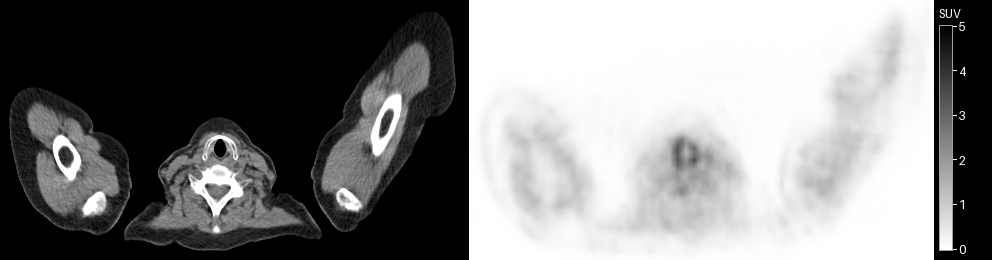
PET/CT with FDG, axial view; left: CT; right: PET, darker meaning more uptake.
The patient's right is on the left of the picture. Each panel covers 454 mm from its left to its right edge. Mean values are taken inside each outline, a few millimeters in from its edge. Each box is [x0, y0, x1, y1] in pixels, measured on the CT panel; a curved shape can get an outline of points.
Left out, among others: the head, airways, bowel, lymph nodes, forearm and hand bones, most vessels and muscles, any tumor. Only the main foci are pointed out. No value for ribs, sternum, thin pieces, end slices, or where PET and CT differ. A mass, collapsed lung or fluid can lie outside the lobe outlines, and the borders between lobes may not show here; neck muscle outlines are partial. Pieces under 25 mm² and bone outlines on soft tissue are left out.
Level of the middle cervical spine.
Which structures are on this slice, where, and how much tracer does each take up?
| Structure | Location | Uptake |
|---|---|---|
| left paraspinal muscles (part) | [223, 206, 247, 227] | mean SUV 1.0 |
| right paraspinal muscles (part) | [185, 204, 205, 224] | mean SUV 1.1 |
| left humerus | [370, 91, 401, 156] | mean SUV 1.0 |
| right humerus | [53, 135, 80, 181] | mean SUV 0.6 |
| left scapula | [337, 189, 359, 210] | - |
| right scapula | [83, 193, 104, 214] | - |
| cervical vertebra | outline 215,166 217,169 213,172 217,175 223,173 220,168 225,168 235,175 233,178 238,183 249,181 241,189 242,194 230,197 215,216 206,198 191,186 189,179 191,175 200,180 203,172 | mean SUV 1.7 |